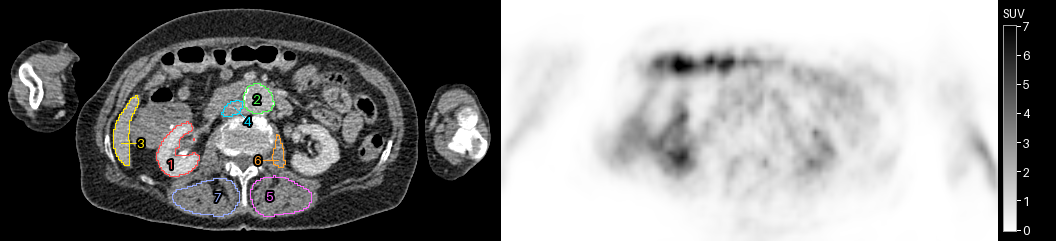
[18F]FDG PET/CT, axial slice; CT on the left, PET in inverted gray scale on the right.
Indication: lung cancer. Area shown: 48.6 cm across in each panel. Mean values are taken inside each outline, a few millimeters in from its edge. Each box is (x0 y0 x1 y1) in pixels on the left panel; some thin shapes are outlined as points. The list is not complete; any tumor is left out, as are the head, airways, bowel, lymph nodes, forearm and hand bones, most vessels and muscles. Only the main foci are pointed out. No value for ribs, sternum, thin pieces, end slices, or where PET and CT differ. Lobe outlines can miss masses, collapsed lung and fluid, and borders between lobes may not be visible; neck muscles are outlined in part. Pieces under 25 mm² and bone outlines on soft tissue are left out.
The slice passes through the abdomen.
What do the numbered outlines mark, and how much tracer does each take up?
1: right kidney, SUVmean 3.7
2: aorta, SUVmean 1.8
3: liver, SUVmean 2.1
4: inferior vena cava, SUVmean 1.6
5: left deep back muscles, SUVmean 0.7
6: left psoas
7: right deep back muscles, SUVmean 0.5
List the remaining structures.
Left kidney: (292 125 339 174); SUVmean 2.5
Right psoas: (201 137 215 167); SUVmean 0.8
Left humerus: (448 140 465 152)
Right humerus: (19 62 42 108); SUVmean 0.6
Vertebrae (parts of two levels): (230 117 271 133) and (226 161 232 170) and (256 163 262 168) and outline 233,166 239,168 241,172 245,172 250,166 255,166 257,169 257,173 246,181 245,205 243,204 243,188 240,178 230,174
Right ribs: (104 135 112 159) and (141 175 151 182)
Left rib: (381 140 391 159)
Increased uptake in or close to the right kidney lies at (158 139 161 147), (166 147 187 167) and (174 113 184 125); brightest of these: peak SUV 6.1 in this picture.
Further areas of uptake in the abdomen or pelvis: (154 55 234 73); peak above SUV 7, the top of the scale.